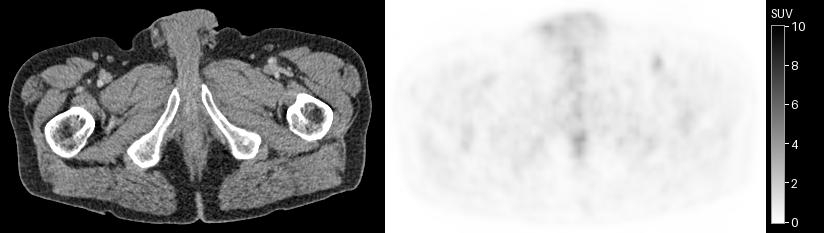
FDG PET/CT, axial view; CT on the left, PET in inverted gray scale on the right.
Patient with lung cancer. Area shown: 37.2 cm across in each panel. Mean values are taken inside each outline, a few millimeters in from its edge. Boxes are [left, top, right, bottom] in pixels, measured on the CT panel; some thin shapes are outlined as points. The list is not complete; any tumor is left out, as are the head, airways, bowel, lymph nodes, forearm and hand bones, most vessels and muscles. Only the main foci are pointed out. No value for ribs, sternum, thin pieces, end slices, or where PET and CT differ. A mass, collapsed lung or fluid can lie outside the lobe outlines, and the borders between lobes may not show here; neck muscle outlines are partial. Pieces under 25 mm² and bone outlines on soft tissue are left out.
Pelvic level.
Left gluteus maximus [222, 146, 342, 208]: SUVmean about 0.5. Right gluteus maximus [41, 157, 173, 211]: SUVmean about 0.5. Left iliopsoas at [286, 83, 301, 96]. The right iliopsoas is at [75, 94, 93, 107]. Left inferior pubic (ischiopubic) ramus and ischium, outline 203,85 210,92 217,110 232,126 259,135 259,145 253,157 242,159 232,154 228,140 215,127 203,104, SUVmean about 1.0. Right inferior pubic (ischiopubic) ramus and ischium, outline 175,88 179,102 162,137 159,157 150,167 140,167 129,156 128,149 155,127, SUVmean about 1.1. Left femur [286, 93, 332, 141]: SUVmean about 0.9. Right femur, [45, 106, 94, 157], SUVmean about 0.7.